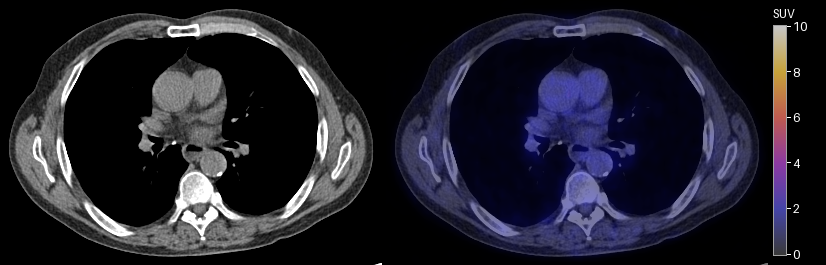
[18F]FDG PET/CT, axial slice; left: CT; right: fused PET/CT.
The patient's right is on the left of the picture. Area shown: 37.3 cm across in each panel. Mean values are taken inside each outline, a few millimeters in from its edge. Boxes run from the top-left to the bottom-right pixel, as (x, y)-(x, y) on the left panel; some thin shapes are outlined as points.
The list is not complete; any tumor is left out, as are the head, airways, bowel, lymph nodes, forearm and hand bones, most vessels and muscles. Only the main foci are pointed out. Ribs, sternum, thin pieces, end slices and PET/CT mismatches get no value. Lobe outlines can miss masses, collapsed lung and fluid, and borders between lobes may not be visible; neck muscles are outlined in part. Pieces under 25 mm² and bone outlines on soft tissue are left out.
Thoracic level.
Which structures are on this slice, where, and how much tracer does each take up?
| Structure | Location | Uptake |
|---|---|---|
| left lower lobe | (217, 135)-(315, 214) | SUVmean 0.5 |
| right lower lobe | (94, 146)-(187, 225) | SUVmean 0.5 |
| right middle lobe | (131, 115)-(142, 143) | - |
| left upper lobe | (188, 33)-(316, 142) | SUVmean 0.4 |
| right upper lobe | (65, 38)-(191, 200) | SUVmean 0.3 |
| left atrium | (192, 129)-(201, 136) | - |
| aorta | (154, 72)-(191, 109) and (200, 150)-(227, 176) | SUVmean 1.7 |
| pulmonary artery | (192, 67)-(222, 103) and (145, 130)-(153, 137) | SUVmean 1.7 |
| left deep back muscles | (208, 221)-(248, 240) | SUVmean 1.1 |
| right deep back muscles | (155, 224)-(196, 245) | SUVmean 1.0 |
| left scapula | (332, 143)-(350, 177) | - |
| right scapula | (33, 137)-(53, 181) | - |
| sternum | (167, 24)-(200, 36) | - |
| vertebrae (parts of two levels) | (180, 172)-(214, 206) and (206, 207)-(216, 216) and (185, 211)-(194, 216) and (182, 214)-(218, 234) | SUVmean 1.3 |
| right ribs | (62, 61)-(84, 105) and (57, 140)-(71, 186) and (169, 199)-(183, 222) and outline (86, 204) (96, 207) (106, 217) (133, 233) (120, 236) (106, 230) (91, 216) | - |
| left ribs | (260, 36)-(275, 45) and (299, 67)-(318, 94) and (317, 120)-(327, 160) and outline (309, 178) (311, 178) (310, 189) (298, 208) (288, 216) (279, 217) (285, 213) (286, 204) and (214, 194)-(241, 219) | - |